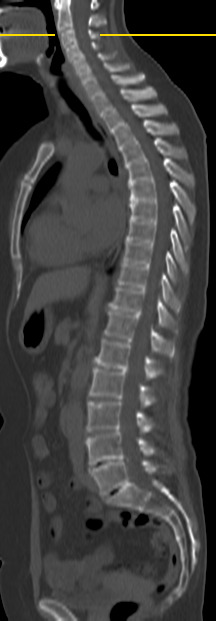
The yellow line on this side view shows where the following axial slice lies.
The line runs through the body of C3.
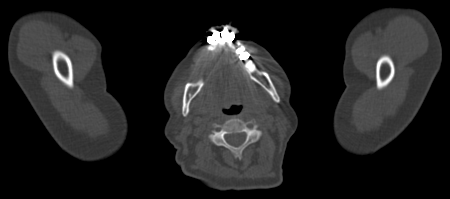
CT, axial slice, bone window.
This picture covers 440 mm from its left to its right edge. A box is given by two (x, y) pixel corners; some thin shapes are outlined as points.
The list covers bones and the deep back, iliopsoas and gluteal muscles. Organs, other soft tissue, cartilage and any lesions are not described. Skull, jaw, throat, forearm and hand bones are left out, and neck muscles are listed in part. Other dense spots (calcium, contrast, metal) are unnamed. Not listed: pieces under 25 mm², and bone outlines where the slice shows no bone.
The C3 vertebra is at (209, 119)-(261, 158). The left humerus is at (376, 53)-(394, 89). The right humerus is at (51, 48)-(73, 87).